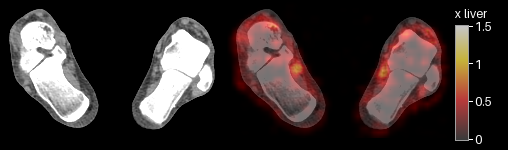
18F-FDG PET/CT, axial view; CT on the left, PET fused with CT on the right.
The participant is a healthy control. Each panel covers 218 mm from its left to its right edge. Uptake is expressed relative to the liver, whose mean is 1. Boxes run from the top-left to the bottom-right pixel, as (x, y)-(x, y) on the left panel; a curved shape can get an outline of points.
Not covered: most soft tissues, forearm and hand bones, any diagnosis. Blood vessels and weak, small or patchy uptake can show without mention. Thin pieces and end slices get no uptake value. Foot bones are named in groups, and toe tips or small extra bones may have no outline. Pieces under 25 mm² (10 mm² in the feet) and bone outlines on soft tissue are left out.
The slice passes through the ankles or feet.
[{"structure": "left fibula", "location": "(197, 64)-(211, 89)", "uptake": "mean uptake 0.1 times the liver's"}, {"structure": "left tarsal bones", "location": "(140, 30)-(208, 123)", "uptake": "mean uptake 0.1 times the liver's"}, {"structure": "right tarsal bones", "location": "(21, 21)-(88, 121)", "uptake": "mean uptake 0.1 times the liver's"}]